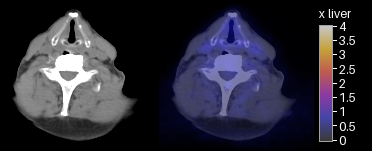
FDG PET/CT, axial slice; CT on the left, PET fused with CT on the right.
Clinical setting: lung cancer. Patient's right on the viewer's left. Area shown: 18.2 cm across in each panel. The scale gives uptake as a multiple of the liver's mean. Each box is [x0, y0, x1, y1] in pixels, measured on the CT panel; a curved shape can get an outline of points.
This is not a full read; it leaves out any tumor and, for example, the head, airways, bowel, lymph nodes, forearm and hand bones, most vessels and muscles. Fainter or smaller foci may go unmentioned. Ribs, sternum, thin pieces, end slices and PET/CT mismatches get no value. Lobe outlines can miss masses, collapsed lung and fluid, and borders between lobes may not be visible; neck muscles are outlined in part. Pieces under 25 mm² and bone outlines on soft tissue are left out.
The slice passes through the lower neck.
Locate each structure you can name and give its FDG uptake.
Anatomy and uptake:
- Left deep back muscles (part): [72, 88, 93, 113]; mean uptake 0.5 times the liver's
- Right deep back muscles (part): [39, 86, 58, 109]; mean uptake 0.4 times the liver's
- Vertebrae (parts of three levels): [58, 54, 81, 62] and outline 79,59 85,72 96,72 73,88 66,113 62,114 62,86 40,69 55,68 57,60 70,65 and [95, 85, 99, 90]